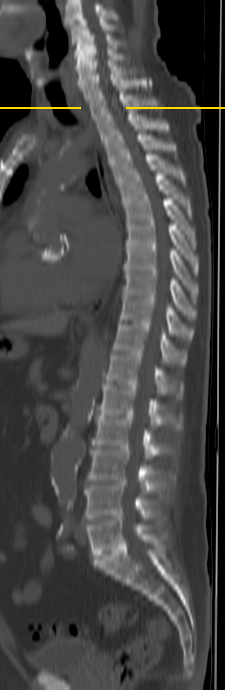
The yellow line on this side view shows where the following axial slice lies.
The slice is at T1.
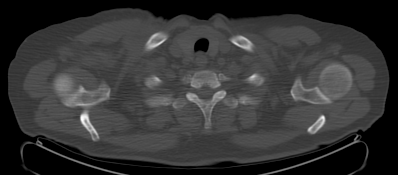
Axial CT, bone window.
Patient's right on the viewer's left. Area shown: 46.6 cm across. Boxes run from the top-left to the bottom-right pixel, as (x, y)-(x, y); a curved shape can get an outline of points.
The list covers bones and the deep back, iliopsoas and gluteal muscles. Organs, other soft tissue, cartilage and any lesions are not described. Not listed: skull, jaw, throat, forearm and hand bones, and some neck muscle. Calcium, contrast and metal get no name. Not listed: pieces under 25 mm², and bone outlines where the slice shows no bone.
| Structure | Location |
|---|---|
| T1 vertebra | (191, 71)-(220, 88) and outline (187, 94) (195, 95) (205, 101) (210, 100) (213, 96) (221, 97) (211, 109) (208, 127) (205, 127) (205, 117) (200, 107) (188, 99) |
| part of T2 | (224, 97)-(237, 107) and (173, 98)-(185, 107) and (214, 91)-(225, 97) |
| left 1st rib | (219, 74)-(262, 85) |
| left 2nd rib | (239, 97)-(256, 103) |
| right 1st rib | (146, 73)-(190, 88) |
| right 2nd rib | (149, 97)-(171, 104) |
| left clavicle | (231, 35)-(254, 51) |
| right clavicle | (144, 32)-(166, 51) |
| left humerus | (318, 63)-(352, 100) |
| right humerus | (53, 74)-(78, 99) |
| left scapula | (291, 79)-(332, 104) and (308, 114)-(326, 133) |
| right scapula | outline (101, 84) (108, 87) (109, 95) (89, 111) (89, 119) (98, 134) (98, 138) (94, 140) (80, 121) (81, 108) (67, 106) (61, 100) (70, 98) (79, 85) (87, 90) (94, 90) |
| left deep back muscles | (213, 104)-(234, 128) |
| right deep back muscles | (175, 104)-(200, 127) |